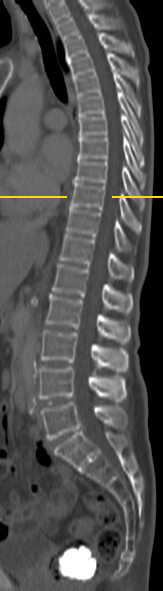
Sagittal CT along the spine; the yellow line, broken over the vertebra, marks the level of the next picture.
Level: T10.
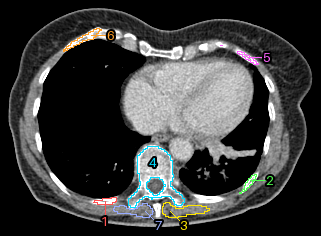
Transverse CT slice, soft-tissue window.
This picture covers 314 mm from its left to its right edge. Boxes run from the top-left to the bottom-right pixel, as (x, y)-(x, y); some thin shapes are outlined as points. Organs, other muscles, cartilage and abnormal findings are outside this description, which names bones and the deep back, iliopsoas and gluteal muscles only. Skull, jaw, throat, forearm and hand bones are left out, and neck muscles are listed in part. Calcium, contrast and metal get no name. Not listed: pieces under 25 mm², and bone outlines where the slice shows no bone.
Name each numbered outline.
1: right 10th rib
2: left 9th rib
3: left deep back muscles
4: T10 vertebra
5: left 5th rib
6: right 5th rib
7: right deep back muscles
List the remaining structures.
Part of T9: (153, 203)-(159, 214)
Left 6th rib: (265, 77)-(273, 91)
Left 7th rib: (268, 103)-(273, 119)
Left 8th rib: (264, 137)-(269, 154)
Left 10th rib: (193, 194)-(221, 202)
Right 6th rib: (39, 69)-(49, 82)
Right 7th rib: (33, 98)-(39, 116)
Right 8th rib: (36, 134)-(41, 151)
Right 9th rib: (51, 174)-(69, 194)
Sternum: (141, 44)-(178, 58)